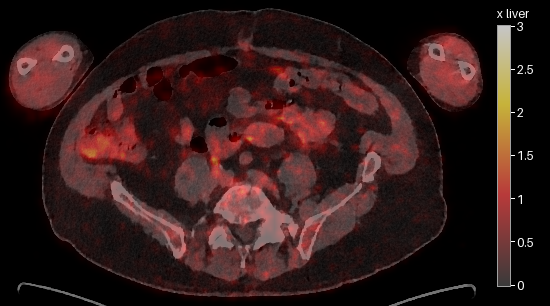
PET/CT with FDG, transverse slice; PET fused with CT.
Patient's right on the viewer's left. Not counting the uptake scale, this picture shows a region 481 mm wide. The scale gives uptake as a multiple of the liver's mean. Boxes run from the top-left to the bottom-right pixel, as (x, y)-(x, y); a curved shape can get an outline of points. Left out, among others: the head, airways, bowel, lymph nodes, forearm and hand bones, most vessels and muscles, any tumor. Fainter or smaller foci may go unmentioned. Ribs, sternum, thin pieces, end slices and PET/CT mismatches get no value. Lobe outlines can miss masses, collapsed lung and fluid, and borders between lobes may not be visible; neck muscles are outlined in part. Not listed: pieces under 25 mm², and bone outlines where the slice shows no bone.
The slice passes through the pelvis.
Left iliac artery: (240, 153)-(252, 164). Right iliac artery at (213, 164)-(222, 172). The left iliac vein is at (247, 170)-(272, 187). Right iliac vein at (215, 171)-(232, 187). The left paraspinal muscles are at (252, 247)-(299, 277), about 0.3 x liver. The right paraspinal muscles are at (189, 241)-(239, 278), about 0.3 x liver. The left gluteus medius is at outline (372, 182) (376, 184) (377, 195) (368, 212) (339, 240) (318, 249) (315, 242) (324, 224), about 0.3 x liver. Right gluteus medius: outline (119, 207) (126, 208) (154, 225) (163, 234) (165, 243) (159, 244) (137, 224) (127, 220) (119, 212). Left psoas muscle (278, 156)-(314, 198): about 0.3 x liver. Left iliopsoas muscle: outline (344, 184) (349, 184) (348, 189) (328, 206) (314, 212) (306, 212) (303, 209) (304, 202) (319, 201) (321, 197). Right psoas muscle, (176, 159)-(214, 200), about 0.2 x liver. The right iliopsoas muscle is at (161, 211)-(171, 218). Left iliac bone, outline (370, 152) (375, 152) (381, 160) (372, 182) (365, 183) (349, 202) (324, 219) (316, 232) (309, 258) (305, 260) (297, 251) (305, 221) (335, 206) (356, 188) (362, 180) (365, 158), about 0.5 x liver. Right iliac bone, outline (113, 179) (142, 209) (180, 227) (186, 249) (180, 258) (173, 255) (163, 232) (146, 218) (116, 202) (110, 191), about 0.5 x liver. Sacrum at (288, 222)-(298, 235). Vertebra, (214, 186)-(289, 223) and (254, 229)-(279, 248) and (213, 235)-(230, 248) and (239, 247)-(249, 266), about 0.5 x liver.